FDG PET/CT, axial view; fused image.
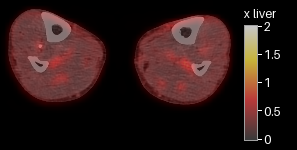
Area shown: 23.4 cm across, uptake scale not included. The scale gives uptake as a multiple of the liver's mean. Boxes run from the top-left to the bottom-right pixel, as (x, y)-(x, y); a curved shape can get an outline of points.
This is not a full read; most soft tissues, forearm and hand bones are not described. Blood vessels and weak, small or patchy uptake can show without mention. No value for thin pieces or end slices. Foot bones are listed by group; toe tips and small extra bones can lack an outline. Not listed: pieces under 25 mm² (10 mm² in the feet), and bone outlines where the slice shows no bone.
Lower legs.
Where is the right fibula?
At (28, 56)-(47, 72).
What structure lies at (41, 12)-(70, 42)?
Right tibia, mean uptake 0.1 times the liver's.
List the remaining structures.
Left fibula: (192, 60)-(210, 75)
Left tibia: (172, 17)-(203, 45); mean uptake 0.1 times the liver's